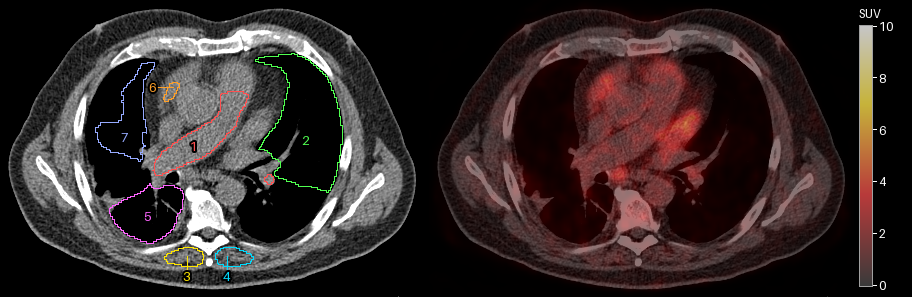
PET/CT with FDG, transverse slice; CT on the left, PET fused with CT on the right.
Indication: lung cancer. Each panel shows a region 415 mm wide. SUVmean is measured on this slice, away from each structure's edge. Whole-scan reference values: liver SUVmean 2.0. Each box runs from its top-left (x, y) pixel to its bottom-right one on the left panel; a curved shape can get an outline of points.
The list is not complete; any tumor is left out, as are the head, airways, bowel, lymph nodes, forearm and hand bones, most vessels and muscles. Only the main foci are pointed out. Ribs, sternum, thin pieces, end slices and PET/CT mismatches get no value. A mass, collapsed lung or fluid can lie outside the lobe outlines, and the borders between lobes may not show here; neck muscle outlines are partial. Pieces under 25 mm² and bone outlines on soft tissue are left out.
Chest.
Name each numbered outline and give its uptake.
1: pulmonary artery, SUVmean 1.6, below the liver
2: left upper lobe, SUVmean 0.5, well below the liver
3: right deep back muscles, SUVmean 1.0
4: left deep back muscles, SUVmean 0.8
5: right lower lobe, SUVmean 0.8, below the liver
6: right atrium
7: right middle lobe
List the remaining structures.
Left lower lobe: (238, 177) to (327, 241); SUVmean 0.6, well below the liver
Right upper lobe: (86, 60) to (153, 201) and (143, 131) to (148, 149) and (100, 199) to (108, 207); SUVmean 0.7, well below the liver
Right ventricular outflow tract at its junction with the pulmonary artery: (209, 62) to (254, 93); SUVmean 2.0, similar to the liver
Aorta: (177, 87) to (216, 124) and (215, 177) to (245, 206); SUVmean 1.6, below the liver
Left scapula: outline (379, 174) (383, 176) (383, 183) (368, 192) (350, 216) (334, 225) (334, 221) (347, 213) (366, 186)
Right scapula: outline (37, 157) (40, 157) (49, 167) (58, 183) (78, 207) (64, 199) (52, 180) (38, 168)
Sternum: (196, 32) to (241, 55)
Vertebrae (parts of two levels): (187, 190) to (223, 230) and (189, 237) to (228, 253) and (206, 257) to (211, 264); SUVmean 1.9
Right ribs: (110, 46) to (138, 69) and (75, 99) to (84, 138) and outline (76, 163) (80, 167) (88, 187) (91, 198) (89, 204) (91, 212) (78, 185) and (135, 227) to (190, 252)
Left ribs: outline (292, 37) (309, 45) (327, 65) (331, 78) (311, 59) (300, 55) (297, 48) (292, 46) and (340, 141) to (350, 170) and outline (334, 200) (330, 213) (322, 225) (303, 242) (298, 243) (311, 231) (315, 218) (323, 208) and (225, 223) to (229, 234) and (242, 242) to (260, 248)
A focus of increased uptake lies in the chest, left of the midline, next to the left upper lobe, at (240, 117) to (268, 152); peak SUV 4.9 in this picture. Focal uptake in the chest, right of the midline, next to the pulmonary artery, at (182, 166) to (196, 180): peak SUV 3.9 in this picture.